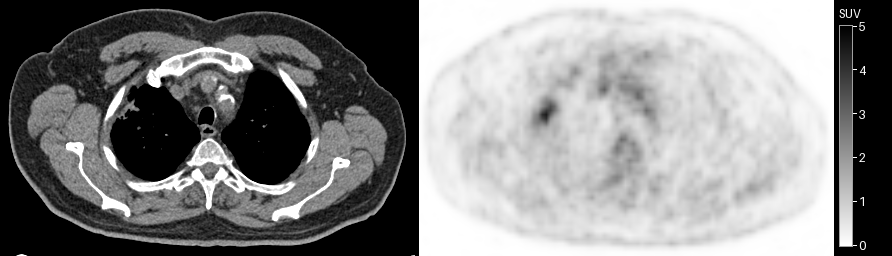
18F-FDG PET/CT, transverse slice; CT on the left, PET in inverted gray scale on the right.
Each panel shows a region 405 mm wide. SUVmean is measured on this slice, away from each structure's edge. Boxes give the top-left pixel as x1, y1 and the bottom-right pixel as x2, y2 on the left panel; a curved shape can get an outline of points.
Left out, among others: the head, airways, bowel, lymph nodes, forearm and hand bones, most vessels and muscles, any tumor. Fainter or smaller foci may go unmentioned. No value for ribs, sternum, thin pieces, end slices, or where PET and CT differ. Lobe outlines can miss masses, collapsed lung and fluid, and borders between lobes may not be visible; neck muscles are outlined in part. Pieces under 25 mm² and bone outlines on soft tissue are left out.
Chest.
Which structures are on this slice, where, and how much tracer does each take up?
| Structure | Location | Uptake |
|---|---|---|
| left lower lobe | x1=247 y1=173 x2=286 y2=183 | - |
| left upper lobe | x1=221 y1=73 x2=308 y2=174 | SUVmean 0.8 |
| right upper lobe | x1=110 y1=85 x2=199 y2=180 | SUVmean 1.0 |
| left deep back muscles | x1=215 y1=185 x2=246 y2=208 | SUVmean 1.0 |
| right deep back muscles | x1=169 y1=184 x2=203 y2=208 | SUVmean 1.2 |
| left scapula | outline 338,157 348,160 349,164 338,168 330,184 302,204 297,217 273,218 275,211 293,206 323,187 330,179 333,161 | - |
| right scapula | outline 69,142 82,145 81,166 91,183 109,198 125,205 128,215 119,209 102,206 101,196 79,169 78,155 66,148 | - |
| sternum | x1=180 y1=46 x2=233 y2=71 | - |
| vertebrae (parts of two levels) | x1=192 y1=139 x2=226 y2=164 and x1=192 y1=168 x2=203 y2=178 and x1=215 y1=168 x2=243 y2=191 and x1=175 y1=178 x2=193 y2=189 and x1=198 y1=179 x2=219 y2=208 | SUVmean 1.9 |
| right ribs | x1=155 y1=61 x2=168 y2=86 and x1=104 y1=88 x2=123 y2=120 and x1=104 y1=147 x2=117 y2=169 and x1=187 y1=161 x2=192 y2=168 and outline 183,170 182,175 169,188 158,187 140,191 129,184 129,182 146,184 161,181 | - |
| left ribs | x1=244 y1=58 x2=251 y2=69 and x1=281 y1=72 x2=305 y2=106 and x1=308 y1=139 x2=317 y2=161 and outline 229,158 235,169 258,184 293,184 280,194 245,187 228,170 226,163 | - |